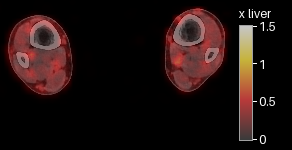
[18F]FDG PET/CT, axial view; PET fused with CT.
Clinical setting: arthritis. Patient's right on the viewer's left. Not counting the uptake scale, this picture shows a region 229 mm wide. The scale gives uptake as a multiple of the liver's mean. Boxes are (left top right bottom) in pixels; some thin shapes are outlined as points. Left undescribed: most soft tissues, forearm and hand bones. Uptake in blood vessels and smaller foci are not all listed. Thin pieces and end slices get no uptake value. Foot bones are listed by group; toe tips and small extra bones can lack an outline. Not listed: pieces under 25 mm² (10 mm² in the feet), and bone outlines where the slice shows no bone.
The slice passes through the lower legs.
Left fibula: (205 47 218 63). Right fibula at (16 51 29 67). The left tibia is at (173 14 204 46), mean uptake 0.1 times the liver's. Right tibia, (30 21 60 50), mean uptake 0.1 times the liver's.